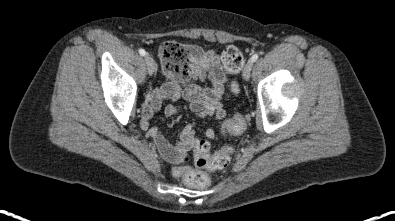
Axial CT, soft-tissue window.
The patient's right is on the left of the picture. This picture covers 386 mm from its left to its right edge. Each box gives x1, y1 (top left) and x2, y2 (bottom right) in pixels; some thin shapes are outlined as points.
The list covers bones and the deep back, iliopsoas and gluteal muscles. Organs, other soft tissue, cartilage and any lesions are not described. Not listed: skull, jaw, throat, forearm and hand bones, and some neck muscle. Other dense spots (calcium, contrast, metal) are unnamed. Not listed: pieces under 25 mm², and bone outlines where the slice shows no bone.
Pelvis.
Left iliac bone and acetabulum: x1=258 y1=70 x2=297 y2=132. The right iliac bone and acetabulum are at x1=101 y1=53 x2=136 y2=124. The sacrum is at outline 158,184 184,190 211,192 204,193 199,203 195,201 196,196 186,195 183,197 185,201 181,203 179,193 160,192. The left gluteus maximus is at outline 340,114 347,123 348,141 339,152 292,162 253,186 229,190 231,180 255,160 284,143 325,130. Right gluteus maximus at outline 55,107 90,133 137,160 150,174 156,190 146,190 119,170 55,141 50,130. The left gluteus medius is at x1=300 y1=65 x2=339 y2=132. Right gluteus medius: x1=55 y1=51 x2=89 y2=121 and x1=103 y1=127 x2=111 y2=133. Left gluteus minimus: outline 311,65 314,65 313,106 307,118 288,129 286,127 297,113 306,92. The right gluteus minimus is at x1=80 y1=51 x2=106 y2=109. Left iliopsoas muscle: x1=254 y1=43 x2=297 y2=76. Right iliopsoas muscle: x1=97 y1=34 x2=143 y2=78.